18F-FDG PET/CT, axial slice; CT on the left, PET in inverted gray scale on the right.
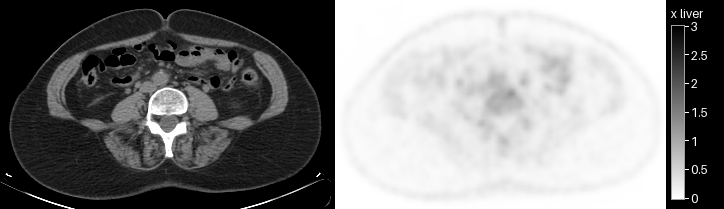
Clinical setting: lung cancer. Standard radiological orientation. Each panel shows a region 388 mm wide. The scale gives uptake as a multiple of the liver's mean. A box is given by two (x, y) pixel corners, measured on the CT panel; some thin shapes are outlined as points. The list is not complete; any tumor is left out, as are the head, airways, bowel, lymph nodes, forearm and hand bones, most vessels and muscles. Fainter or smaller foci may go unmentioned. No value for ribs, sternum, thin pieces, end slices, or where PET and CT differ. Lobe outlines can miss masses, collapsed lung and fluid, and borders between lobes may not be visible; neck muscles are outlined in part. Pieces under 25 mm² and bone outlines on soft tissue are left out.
The slice passes through the abdomen.
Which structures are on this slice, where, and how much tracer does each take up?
Structures:
Aorta: (153, 71)-(167, 84)
IVC: (141, 82)-(156, 91)
Left paraspinal muscles: (175, 131)-(226, 166); about 0.3 x liver
Right paraspinal muscles: (106, 131)-(162, 168); about 0.2 x liver
Left psoas muscle: (187, 88)-(215, 119); about 0.3 x liver
Right psoas muscle: (112, 93)-(143, 122); about 0.4 x liver
Vertebra: (144, 88)-(187, 156); about 0.9 x liver